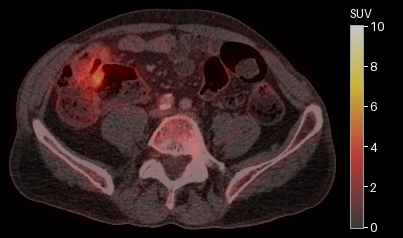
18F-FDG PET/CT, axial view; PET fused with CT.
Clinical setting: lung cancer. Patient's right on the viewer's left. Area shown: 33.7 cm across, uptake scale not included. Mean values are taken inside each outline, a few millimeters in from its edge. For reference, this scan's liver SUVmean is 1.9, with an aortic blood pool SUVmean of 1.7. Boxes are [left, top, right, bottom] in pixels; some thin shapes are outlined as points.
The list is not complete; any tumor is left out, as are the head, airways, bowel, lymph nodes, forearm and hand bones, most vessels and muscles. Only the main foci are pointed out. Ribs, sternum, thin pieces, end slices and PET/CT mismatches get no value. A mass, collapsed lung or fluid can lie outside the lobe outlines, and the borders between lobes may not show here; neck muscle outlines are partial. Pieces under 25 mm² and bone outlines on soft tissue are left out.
Pelvis.
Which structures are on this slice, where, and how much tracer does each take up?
The left common iliac artery is at [180, 98, 191, 109]. The right common iliac artery is at [159, 95, 173, 109]. Left iliac vein at [163, 108, 174, 114]. Right iliac vein at [149, 108, 162, 117]. Left paraspinal muscles, [179, 187, 224, 221], mean SUV 0.4. The right paraspinal muscles are at [117, 176, 165, 220], mean SUV 0.5. Left gluteus medius, outline 312,138 316,139 315,151 293,177 261,194 240,197 254,179, mean SUV 0.4. Right gluteus medius outline 37,145 42,145 85,176 94,185 93,191 78,188 55,175 38,157: mean SUV 0.4. Left psoas muscle, [211, 115, 256, 154], mean SUV 0.5. Left iliacus muscle at [240, 150, 271, 166] and [285, 122, 296, 143]. The right psoas muscle is at [102, 107, 147, 149], mean SUV 0.5. Left iliac bone outline 309,104 316,104 321,110 318,131 287,157 255,175 230,203 226,201 225,193 235,173 279,155 296,134: mean SUV 0.9. Right iliac bone outline 34,119 39,119 71,155 105,170 111,178 113,192 106,194 51,151 35,134: mean SUV 1.0. Vertebra [149, 115, 222, 168] and outline 154,164 161,165 162,174 169,181 181,179 189,165 204,180 188,181 175,188 173,206 169,208 166,204 168,187 158,178 143,177: mean SUV 1.8.
There is increased uptake outside the named organs at [89, 72, 101, 85] (SUV up to 5.1 here).